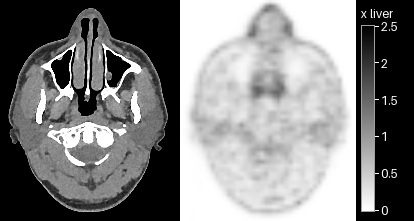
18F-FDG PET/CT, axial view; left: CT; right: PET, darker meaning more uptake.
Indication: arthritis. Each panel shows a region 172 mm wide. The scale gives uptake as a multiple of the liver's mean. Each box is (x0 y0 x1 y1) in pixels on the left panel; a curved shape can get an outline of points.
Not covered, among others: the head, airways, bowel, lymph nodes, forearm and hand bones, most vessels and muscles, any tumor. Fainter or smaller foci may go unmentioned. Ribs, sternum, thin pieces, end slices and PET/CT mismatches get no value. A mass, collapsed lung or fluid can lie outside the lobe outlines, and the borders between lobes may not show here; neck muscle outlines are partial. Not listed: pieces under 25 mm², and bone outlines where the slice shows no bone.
Level of the upper cervical spine.
The cervical vertebrae (parts of two levels) are at (63 122 113 147) and (50 131 56 137) and (83 131 93 143), mean uptake 0.7 times the liver's.
There is a focus of increased uptake at the level of the upper neck, left of the midline, in front of the spine (peak uptake 1.5 times the liver's mean), at (93 86 102 94). A focus of increased uptake lies at the level of the upper neck, near the midline, in front of the spine, at (74 87 82 94); peak uptake 1.5 times the liver's mean.